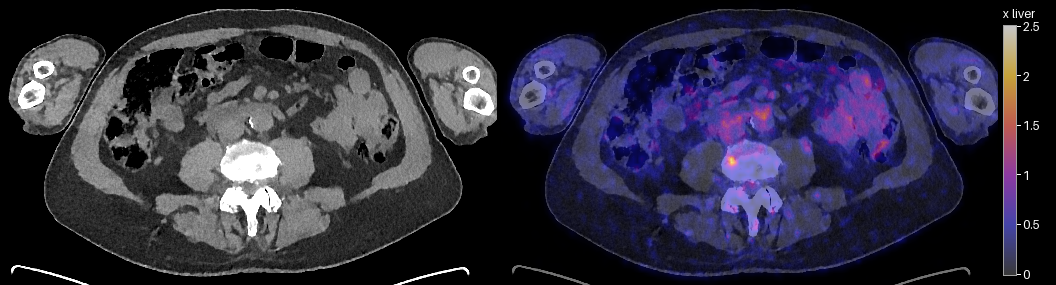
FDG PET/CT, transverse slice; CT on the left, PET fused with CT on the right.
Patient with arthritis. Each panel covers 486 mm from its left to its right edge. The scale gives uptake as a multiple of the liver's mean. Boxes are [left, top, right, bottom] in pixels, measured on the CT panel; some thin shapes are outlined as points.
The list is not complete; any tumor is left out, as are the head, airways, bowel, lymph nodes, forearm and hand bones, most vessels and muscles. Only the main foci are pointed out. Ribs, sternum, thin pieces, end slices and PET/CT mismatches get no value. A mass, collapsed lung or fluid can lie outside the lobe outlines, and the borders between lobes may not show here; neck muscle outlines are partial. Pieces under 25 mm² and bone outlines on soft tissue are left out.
Abdomen.
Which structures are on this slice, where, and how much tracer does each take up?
Aorta [249, 113, 272, 130]: mean uptake 0.8 times the liver's. Inferior vena cava [218, 121, 243, 141]: mean uptake 0.8 times the liver's. The left deep back muscles are at [260, 198, 324, 246], mean uptake 0.2 times the liver's. Right deep back muscles, [176, 206, 242, 248], mean uptake 0.2 times the liver's. Left psoas, [276, 138, 312, 185], mean uptake 0.2 times the liver's. Right psoas [182, 140, 221, 189]: mean uptake 0.1 times the liver's. The vertebrae (parts of two levels) are at [220, 140, 279, 180] and [220, 187, 233, 211] and [266, 187, 281, 211] and [226, 189, 270, 236], mean uptake 0.5 times the liver's.